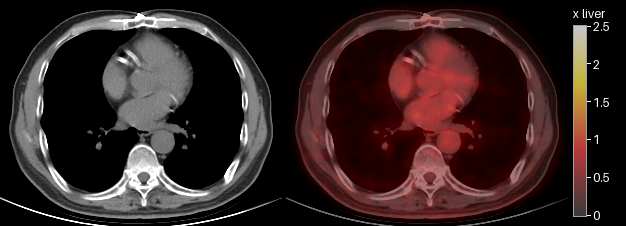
PET/CT with FDG, axial slice; CT on the left, PET fused with CT on the right.
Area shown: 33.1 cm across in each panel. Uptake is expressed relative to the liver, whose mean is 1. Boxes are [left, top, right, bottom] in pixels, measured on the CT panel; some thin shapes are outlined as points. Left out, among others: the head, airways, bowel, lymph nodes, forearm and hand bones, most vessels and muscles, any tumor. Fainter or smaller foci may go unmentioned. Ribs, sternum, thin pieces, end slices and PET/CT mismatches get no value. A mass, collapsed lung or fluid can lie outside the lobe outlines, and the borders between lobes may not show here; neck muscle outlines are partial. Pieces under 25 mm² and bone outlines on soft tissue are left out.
Chest.
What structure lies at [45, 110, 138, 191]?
Right lower lobe, mean uptake 0.3 times the liver's.
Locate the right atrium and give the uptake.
At [102, 56, 126, 98]; mean uptake 0.8 times the liver's.
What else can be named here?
Right deep back muscles: [109, 192, 139, 207]; mean uptake 0.4 times the liver's
Left ventricle: [152, 76, 165, 92]
Left deep back muscles: [148, 190, 184, 206]; mean uptake 0.3 times the liver's
Right ventricle: [130, 36, 175, 69]; mean uptake 0.6 times the liver's
Left atrium: [119, 91, 169, 128]; mean uptake 0.8 times the liver's
Aorta: [150, 129, 175, 153] and [131, 73, 149, 92]; mean uptake 0.8 times the liver's
Left ribs: [207, 33, 217, 41] and [234, 60, 244, 78] and [242, 93, 247, 110] and [240, 125, 246, 145] and [224, 160, 238, 183] and outline 161,169 164,175 176,185 206,193 203,195 187,195 168,188 158,176
Right middle lobe: [41, 29, 134, 130]; mean uptake 0.2 times the liver's
Vertebrae (parts of three levels): [127, 145, 158, 185] and [135, 185, 153, 197] and [142, 198, 145, 205]
Right ribs: [57, 38, 67, 46] and [39, 62, 47, 82] and [37, 97, 42, 117] and [40, 132, 47, 156] and [50, 168, 68, 191] and outline 126,171 129,177 128,180 115,195 101,199 88,198 90,195 98,194 114,187 122,179
Sternum: [125, 14, 157, 28]
Myocardium: [154, 57, 190, 100]; mean uptake 0.7 times the liver's
Left lower lobe: [164, 113, 241, 189]; mean uptake 0.2 times the liver's
Left upper lobe: [162, 28, 243, 119]; mean uptake 0.2 times the liver's